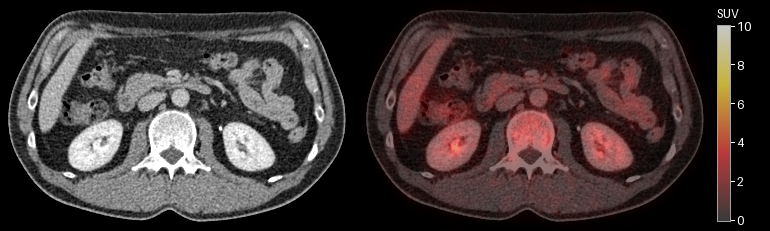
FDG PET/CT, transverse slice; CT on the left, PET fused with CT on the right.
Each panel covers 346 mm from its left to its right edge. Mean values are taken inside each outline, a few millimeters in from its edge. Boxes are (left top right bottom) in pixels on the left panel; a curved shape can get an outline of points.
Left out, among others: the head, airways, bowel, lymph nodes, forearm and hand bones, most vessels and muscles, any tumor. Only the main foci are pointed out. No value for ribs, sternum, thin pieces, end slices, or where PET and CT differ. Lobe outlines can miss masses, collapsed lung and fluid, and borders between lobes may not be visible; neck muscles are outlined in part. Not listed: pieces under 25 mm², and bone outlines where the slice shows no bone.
Abdomen.
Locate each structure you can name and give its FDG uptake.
Left kidney, (223 123 273 170), SUVmean 2.1. The right kidney is at (68 120 122 170), SUVmean 2.2. The liver is at outline 82,38 90,40 87,50 62,94 55,122 48,130 42,131 39,108 43,89 69,49, SUVmean 1.9. Pancreas, (126 74 164 91), SUVmean 1.5. The aorta is at (171 89 189 105), SUVmean 1.4. Inferior vena cava, (139 92 164 110), SUVmean 1.2. Left deep back muscles (176 171 262 210): SUVmean 0.7. Right deep back muscles (77 172 167 208): SUVmean 0.6. Left psoas, (197 118 213 159), SUVmean 0.6. The right psoas is at (130 123 145 157), SUVmean 0.5. The vertebra is at (133 111 209 177), SUVmean 2.6. Right ribs: (28 91 36 107) and (28 132 35 147) and (63 172 73 176). Left ribs at (314 106 322 120) and (308 144 316 159) and (270 175 281 180).